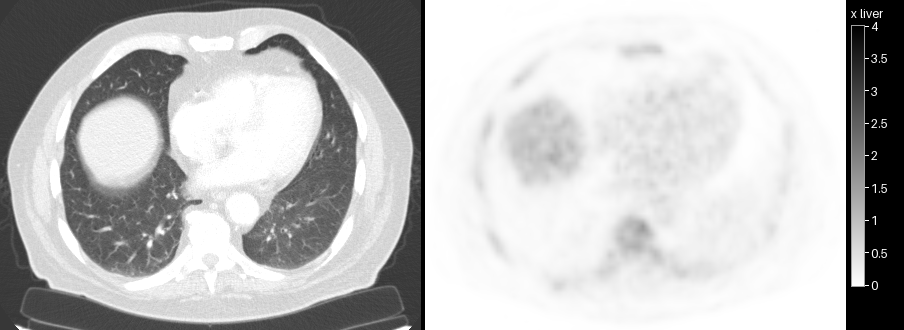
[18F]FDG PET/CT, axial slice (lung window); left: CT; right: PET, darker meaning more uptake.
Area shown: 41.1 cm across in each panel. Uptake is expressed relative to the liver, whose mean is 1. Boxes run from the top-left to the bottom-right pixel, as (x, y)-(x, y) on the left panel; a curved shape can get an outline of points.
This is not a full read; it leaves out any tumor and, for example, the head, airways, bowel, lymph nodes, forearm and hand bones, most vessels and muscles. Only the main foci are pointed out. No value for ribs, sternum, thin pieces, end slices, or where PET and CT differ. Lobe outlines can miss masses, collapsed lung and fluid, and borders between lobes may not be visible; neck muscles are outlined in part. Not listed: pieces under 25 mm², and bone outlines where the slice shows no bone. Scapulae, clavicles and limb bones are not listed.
The slice passes through the chest.
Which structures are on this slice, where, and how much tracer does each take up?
Lower lobe of the left lung (242, 169)-(354, 269): about 0.2 x liver. Lower lobe of the right lung (59, 121)-(200, 277): about 0.1 x liver. The middle lobe of the right lung is at (70, 49)-(188, 151), about 0.1 x liver. The upper lobe of the left lung is at outline (278, 33) (286, 33) (302, 44) (342, 92) (357, 127) (354, 172) (323, 169) (293, 182) (318, 136) (323, 122) (323, 103) (315, 80) (299, 66) (295, 55) (281, 49) (266, 49) (258, 54) (244, 52), about 0.1 x liver. The heart muscle is at outline (279, 75) (305, 76) (314, 84) (320, 103) (320, 119) (305, 160) (288, 176) (273, 177) (270, 172) (290, 159) (303, 137) (310, 111) (306, 89) (295, 82) (281, 83) (269, 93) (260, 117) (252, 125) (231, 131) (230, 126) (253, 95), about 0.3 x liver. Left atrium, (198, 146)-(269, 186), about 0.4 x liver. The right atrium is at (167, 101)-(218, 163), about 0.3 x liver. The left ventricle is at (229, 83)-(309, 171), about 0.4 x liver. Right ventricle, (201, 67)-(278, 128), about 0.4 x liver. The aorta is at (226, 193)-(258, 225), about 0.4 x liver. The left paraspinal muscles are at (216, 274)-(265, 293), about 0.2 x liver. The right paraspinal muscles are at (162, 274)-(205, 294), about 0.2 x liver. The sternum is at (194, 37)-(232, 51). Vertebrae (parts of two levels) at (186, 210)-(232, 268) and (204, 272)-(215, 289). The right ribs are at (92, 49)-(120, 77) and (56, 103)-(69, 142) and (52, 161)-(60, 197) and outline (59, 221) (64, 223) (71, 232) (77, 243) (78, 254) (84, 263) (73, 253) (62, 237) and outline (187, 247) (191, 255) (173, 277) (146, 288) (133, 289) (127, 286) (165, 270). Left ribs: (309, 47)-(337, 79) and (353, 104)-(365, 142) and (355, 161)-(363, 194) and outline (349, 218) (351, 220) (351, 229) (348, 236) (340, 248) (321, 265) (332, 253) (333, 243) and outline (232, 246) (251, 263) (280, 276) (266, 279) (248, 274) (229, 256) (228, 252).